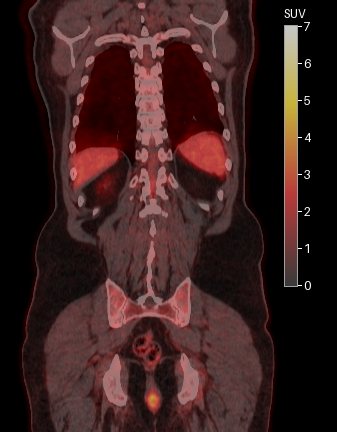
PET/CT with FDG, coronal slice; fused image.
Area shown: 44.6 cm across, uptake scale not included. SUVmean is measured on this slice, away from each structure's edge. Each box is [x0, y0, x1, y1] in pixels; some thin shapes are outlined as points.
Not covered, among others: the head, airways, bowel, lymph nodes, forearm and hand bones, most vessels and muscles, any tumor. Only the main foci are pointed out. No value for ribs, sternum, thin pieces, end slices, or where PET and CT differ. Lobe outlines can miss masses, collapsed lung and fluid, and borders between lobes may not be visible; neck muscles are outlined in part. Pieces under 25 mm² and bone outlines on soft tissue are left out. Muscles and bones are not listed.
The plane lies in the back part of the trunk.
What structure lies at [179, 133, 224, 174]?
Spleen, SUVmean 2.5.
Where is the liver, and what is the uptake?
At [75, 147, 117, 190]; SUVmean 2.4.
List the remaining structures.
Left lower lobe: [162, 42, 222, 149]; SUVmean 0.9
Right upper lobe: [87, 45, 129, 90]; SUVmean 1.0
Right lower lobe: [75, 65, 135, 162]; SUVmean 0.9
Further areas of uptake in the abdomen or pelvis: [151, 395, 153, 398]; peak SUV 4.1 in this picture.